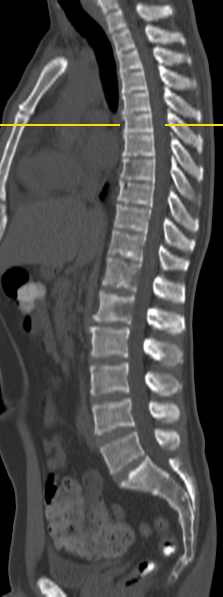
The yellow line on this side view shows where the following axial slice lies.
Level: T6.
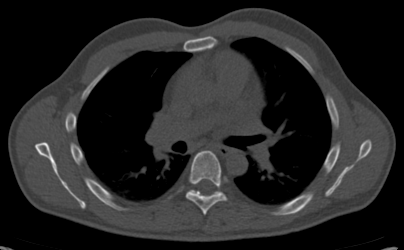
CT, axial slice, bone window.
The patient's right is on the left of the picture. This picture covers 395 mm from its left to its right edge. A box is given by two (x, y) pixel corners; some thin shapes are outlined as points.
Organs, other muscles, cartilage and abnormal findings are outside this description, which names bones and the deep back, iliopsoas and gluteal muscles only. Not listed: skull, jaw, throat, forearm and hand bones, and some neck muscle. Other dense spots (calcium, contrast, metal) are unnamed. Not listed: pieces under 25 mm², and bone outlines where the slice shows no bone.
T6 vertebra at (189, 150)-(220, 186) and (186, 190)-(226, 212). The left 3rd rib is at (286, 49)-(313, 74). Left 4th rib at (326, 96)-(337, 128). Left 5th rib at (323, 144)-(339, 172). Left 6th rib at (271, 193)-(311, 214). Right 3rd rib: (81, 69)-(106, 99). Right 4th rib: (66, 113)-(76, 131). Right 5th rib at (70, 144)-(82, 165). The right 6th rib is at outline (86, 180) (99, 184) (111, 195) (112, 203) (126, 209) (117, 209) (104, 203) (89, 188). Sternum at (183, 36)-(216, 51). Left scapula at outline (366, 140) (371, 143) (369, 152) (358, 160) (344, 174) (333, 191) (326, 195) (327, 190) (343, 169) (356, 160) (359, 148). Right scapula: outline (41, 142) (49, 146) (60, 177) (84, 202) (84, 207) (62, 184) (50, 161) (36, 150) (35, 145). Left deep back muscles: (211, 204)-(248, 226). The right deep back muscles are at (160, 203)-(200, 226).